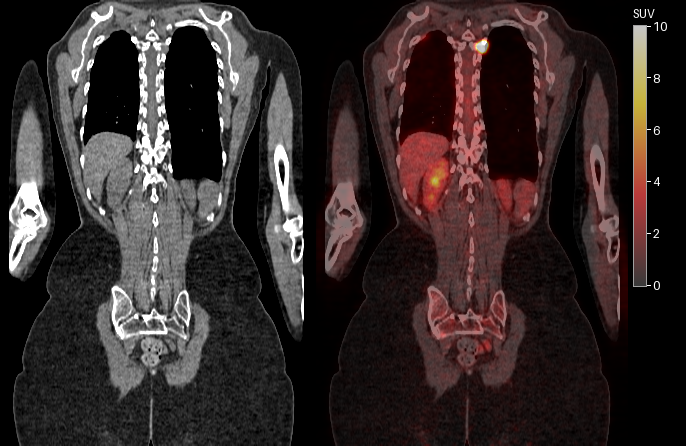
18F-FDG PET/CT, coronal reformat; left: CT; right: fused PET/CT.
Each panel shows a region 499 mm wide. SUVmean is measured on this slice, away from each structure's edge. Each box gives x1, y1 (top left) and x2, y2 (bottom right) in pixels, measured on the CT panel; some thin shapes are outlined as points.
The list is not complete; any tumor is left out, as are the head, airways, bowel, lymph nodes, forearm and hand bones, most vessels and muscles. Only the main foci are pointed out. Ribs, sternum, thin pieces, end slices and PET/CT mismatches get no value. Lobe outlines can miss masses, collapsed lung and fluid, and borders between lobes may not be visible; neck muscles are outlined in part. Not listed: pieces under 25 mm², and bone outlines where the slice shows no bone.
The plane lies in the back part of the trunk.
Structures:
Left kidney: x1=183 y1=180 x2=191 y2=194
Right kidney: x1=106 y1=157 x2=131 y2=205; SUVmean 4.4, above the liver
Liver: x1=85 y1=133 x2=131 y2=198; SUVmean 2.6
Left lower lobe: x1=164 y1=66 x2=220 y2=179; SUVmean 0.5, well below the liver
Right lower lobe: x1=83 y1=41 x2=139 y2=141; SUVmean 0.8, well below the liver
Left upper lobe: x1=166 y1=28 x2=217 y2=89; SUVmean 0.3, well below the liver
Right upper lobe: x1=107 y1=32 x2=134 y2=50
Spleen: x1=197 y1=180 x2=217 y2=216; SUVmean 2.0, below the liver
Left deep back muscles: x1=157 y1=186 x2=189 y2=312 and x1=155 y1=17 x2=170 y2=36; SUVmean 0.9
Right deep back muscles: x1=116 y1=187 x2=153 y2=312 and x1=135 y1=17 x2=149 y2=38; SUVmean 0.9
Left gluteus maximus: x1=167 y1=305 x2=206 y2=385; SUVmean 0.7
Right gluteus maximus: x1=98 y1=304 x2=140 y2=389; SUVmean 0.7
Left ilium: x1=174 y1=290 x2=189 y2=325; SUVmean 1.7
Right ilium: x1=112 y1=285 x2=132 y2=336; SUVmean 1.8
Sacrum: x1=121 y1=307 x2=185 y2=338 and x1=151 y1=289 x2=154 y2=299; SUVmean 1.6
Left humerus: x1=274 y1=144 x2=288 y2=213 and x1=283 y1=216 x2=301 y2=231; SUVmean 0.9
Right humerus: x1=9 y1=180 x2=45 y2=231; SUVmean 0.8
Left scapula: outline 200,9 210,21 219,21 224,11 230,15 228,20 223,22 221,29 228,36 229,65 237,75 234,87 230,80 227,39 216,25 204,20 200,14; SUVmean 1.1
Right scapula: outline 109,7 111,7 109,18 98,21 87,36 82,51 82,65 76,80 73,80 71,73 74,67 78,67 82,61 82,43 90,26 94,23 91,15 92,13 106,15; SUVmean 1.1
Vertebrae (parts of 15 levels): x1=151 y1=21 x2=154 y2=25 and x1=167 y1=26 x2=170 y2=29 and x1=146 y1=30 x2=157 y2=40 and x1=136 y1=41 x2=149 y2=51 and x1=153 y1=43 x2=166 y2=50 and x1=141 y1=54 x2=145 y2=66 and x1=157 y1=54 x2=159 y2=65 and x1=143 y1=75 x2=145 y2=87 and x1=155 y1=75 x2=159 y2=85 and x1=143 y1=92 x2=146 y2=102 and x1=157 y1=92 x2=160 y2=102 and x1=157 y1=107 x2=159 y2=115 and x1=143 y1=109 x2=145 y2=117 and x1=157 y1=122 x2=164 y2=136 and x1=141 y1=124 x2=146 y2=134 and x1=140 y1=137 x2=166 y2=162 and x1=141 y1=156 x2=148 y2=162 and x1=163 y1=163 x2=166 y2=170 and x1=141 y1=165 x2=161 y2=185 and x1=143 y1=180 x2=145 y2=188 and x1=163 y1=180 x2=166 y2=186 and x1=151 y1=187 x2=156 y2=201 and x1=153 y1=214 x2=157 y2=226 and x1=154 y1=238 x2=156 y2=252 and x1=153 y1=257 x2=156 y2=271 and x1=151 y1=277 x2=154 y2=282; SUVmean 2.0
Right ribs: x1=94 y1=36 x2=103 y2=46 and x1=131 y1=37 x2=137 y2=44 and x1=138 y1=54 x2=141 y2=61 and x1=87 y1=60 x2=93 y2=70 and x1=139 y1=67 x2=142 y2=78 and x1=84 y1=82 x2=89 y2=95 and x1=140 y1=86 x2=142 y2=95 and x1=139 y1=103 x2=142 y2=113 and x1=82 y1=105 x2=86 y2=117 and x1=136 y1=120 x2=140 y2=128 and x1=80 y1=127 x2=83 y2=140 and x1=136 y1=141 x2=139 y2=147 and x1=80 y1=154 x2=83 y2=168 and x1=134 y1=165 x2=139 y2=171 and x1=87 y1=187 x2=90 y2=198 and x1=99 y1=206 x2=104 y2=213
Left ribs: x1=178 y1=21 x2=205 y2=29 and x1=165 y1=37 x2=170 y2=44 and x1=210 y1=41 x2=218 y2=51 and x1=161 y1=54 x2=165 y2=63 and x1=216 y1=58 x2=221 y2=68 and x1=159 y1=69 x2=163 y2=78 and x1=218 y1=77 x2=222 y2=87 and x1=160 y1=86 x2=163 y2=95 and x1=218 y1=92 x2=220 y2=102 and x1=161 y1=103 x2=164 y2=113 and x1=219 y1=118 x2=222 y2=132 and x1=163 y1=120 x2=168 y2=130 and x1=165 y1=142 x2=169 y2=147 and x1=222 y1=150 x2=225 y2=164 and x1=168 y1=165 x2=171 y2=171 and x1=218 y1=193 x2=220 y2=203 and x1=207 y1=212 x2=212 y2=218
On PET there is increased uptake at x1=112 y1=161 x2=129 y2=188 and x1=112 y1=193 x2=117 y2=201, in or next to the right kidney (highest among them: peak SUV 8.3 in this picture).
A focus of increased uptake lies in the chest, left of the midline, next to the left upper lobe and the spine, at x1=158 y1=39 x2=172 y2=53; peak above SUV 10, the top of the scale.